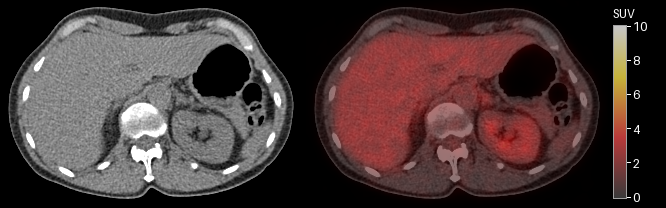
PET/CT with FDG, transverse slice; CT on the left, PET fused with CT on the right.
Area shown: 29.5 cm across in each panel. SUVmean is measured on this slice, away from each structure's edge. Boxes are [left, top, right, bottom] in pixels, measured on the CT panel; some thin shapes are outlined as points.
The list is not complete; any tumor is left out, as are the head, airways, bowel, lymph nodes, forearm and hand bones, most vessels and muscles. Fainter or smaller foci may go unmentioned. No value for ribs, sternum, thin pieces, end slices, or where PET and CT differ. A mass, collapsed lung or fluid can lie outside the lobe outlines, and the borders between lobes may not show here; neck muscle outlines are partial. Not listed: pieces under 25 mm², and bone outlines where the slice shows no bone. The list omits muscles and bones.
Abdomen.
[{"structure": "left adrenal gland", "location": "[177, 95, 187, 104]"}, {"structure": "right adrenal gland", "location": "[108, 98, 122, 116]"}, {"structure": "left kidney", "location": "[172, 111, 233, 162]", "uptake": "SUVmean 2.6"}, {"structure": "liver", "location": "[29, 32, 227, 168]", "uptake": "SUVmean 2.4"}, {"structure": "spleen", "location": "[241, 125, 270, 157]"}, {"structure": "stomach", "location": "[189, 41, 253, 107]", "uptake": "SUVmean 0.3"}, {"structure": "aorta", "location": "[146, 83, 170, 107]", "uptake": "SUVmean 1.8"}, {"structure": "inferior vena cava", "location": "[114, 85, 134, 99]"}]